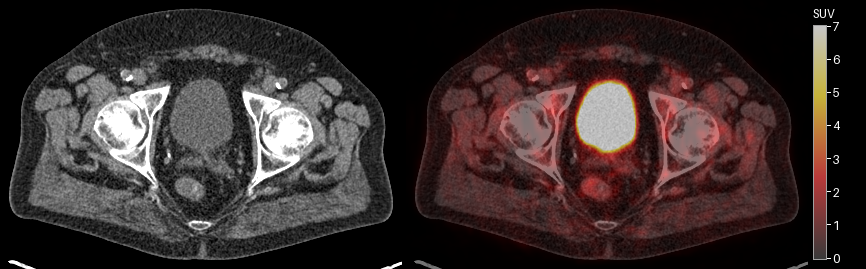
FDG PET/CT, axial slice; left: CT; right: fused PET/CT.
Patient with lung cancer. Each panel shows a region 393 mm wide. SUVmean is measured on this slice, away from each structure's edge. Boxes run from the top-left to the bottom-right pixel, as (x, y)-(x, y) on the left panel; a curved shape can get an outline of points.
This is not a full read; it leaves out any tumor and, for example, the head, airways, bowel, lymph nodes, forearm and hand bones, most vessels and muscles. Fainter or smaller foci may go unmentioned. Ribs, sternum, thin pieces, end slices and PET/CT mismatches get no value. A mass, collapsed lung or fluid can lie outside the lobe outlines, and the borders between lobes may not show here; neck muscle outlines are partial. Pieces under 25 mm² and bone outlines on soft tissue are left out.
The slice passes through the pelvis.
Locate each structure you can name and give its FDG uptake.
[{"structure": "urinary bladder", "location": "(170, 78)-(231, 152)", "uptake": "peak above SUV 7, the top of the scale"}, {"structure": "left femoral artery", "location": "(275, 78)-(287, 88)"}, {"structure": "right femoral artery", "location": "(120, 69)-(131, 80)"}, {"structure": "left femoral vein", "location": "(262, 77)-(276, 91)"}, {"structure": "right femoral vein", "location": "(134, 70)-(145, 83)"}, {"structure": "left gluteus maximus", "location": "(226, 175)-(367, 237)", "uptake": "SUVmean 0.7"}, {"structure": "right gluteus maximus", "location": "(34, 167)-(174, 239)", "uptake": "SUVmean 0.6"}, {"structure": "left gluteus medius", "location": "(315, 147)-(347, 183)", "uptake": "SUVmean 0.9"}, {"structure": "right gluteus medius", "location": "(48, 121)-(80, 168)", "uptake": "SUVmean 1.0"}, {"structure": "left gluteus minimus", "location": "(314, 133)-(333, 162)"}, {"structure": "right gluteus minimus", "location": "(71, 133)-(88, 152)"}, {"structure": "left iliopsoas", "location": "(294, 84)-(324, 109)", "uptake": "SUVmean 0.9"}, {"structure": "right iliopsoas", "location": "(88, 77)-(116, 96)", "uptake": "SUVmean 0.9"}, {"structure": "left hip bone around the acetabulum", "location": "outline (243, 90) (279, 101) (279, 109) (265, 120) (268, 137) (275, 147) (298, 157) (293, 165) (265, 177) (251, 188) (249, 184) (257, 169) (257, 138) (254, 120) (243, 102)", "uptake": "SUVmean 1.1"}, {"structure": "right hip bone around the acetabulum", "location": "outline (165, 86) (170, 86) (167, 97) (154, 113) (151, 123) (148, 163) (154, 177) (149, 180) (133, 166) (115, 159) (111, 149) (131, 143) (140, 126) (138, 113) (126, 100) (140, 90)", "uptake": "SUVmean 1.2"}, {"structure": "coccyx or lowest sacrum", "location": "(189, 220)-(210, 229)"}, {"structure": "left femur", "location": "(262, 106)-(313, 156)", "uptake": "SUVmean 0.8"}, {"structure": "right femur", "location": "(93, 100)-(145, 149)", "uptake": "SUVmean 0.6"}]